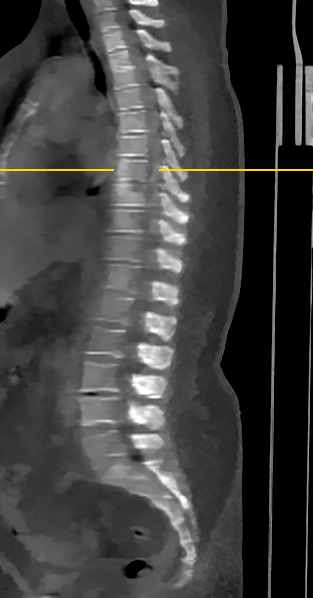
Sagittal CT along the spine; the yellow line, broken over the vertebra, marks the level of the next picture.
Level: T8.
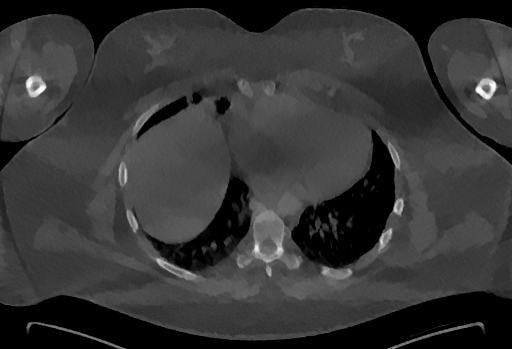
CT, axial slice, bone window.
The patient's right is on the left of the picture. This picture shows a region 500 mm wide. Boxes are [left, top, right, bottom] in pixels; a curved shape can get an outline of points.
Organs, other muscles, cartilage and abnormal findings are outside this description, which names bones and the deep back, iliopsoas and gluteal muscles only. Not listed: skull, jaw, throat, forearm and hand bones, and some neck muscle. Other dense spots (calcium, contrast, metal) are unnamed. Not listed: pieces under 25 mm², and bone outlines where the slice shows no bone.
Anatomy:
Part of T7: [267, 267, 271, 276]
T8 vertebra: [238, 209, 298, 268]
Left 5th rib: [388, 141, 399, 169]
Left 6th rib: [394, 198, 404, 214]
Left 7th rib: [378, 227, 391, 251]
Left 8th rib: [319, 267, 351, 278] and [296, 256, 302, 264]
Right 5th rib: [134, 104, 159, 132]
Right 6th rib: [118, 161, 126, 186]
Right 7th rib: [126, 210, 137, 232]
Right 8th rib: outline 155,258 163,259 166,263 173,264 178,269 187,270 199,276 199,278 194,280 193,278 180,277 158,265
Left humerus: [476, 75, 496, 99]
Right humerus: [26, 72, 45, 97]
Left deep back muscles: [274, 264, 313, 291]
Right deep back muscles: [208, 263, 263, 292]